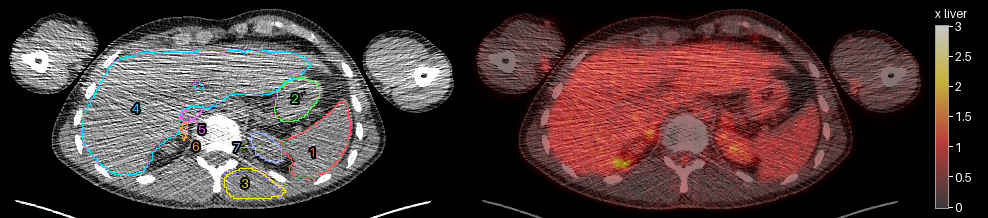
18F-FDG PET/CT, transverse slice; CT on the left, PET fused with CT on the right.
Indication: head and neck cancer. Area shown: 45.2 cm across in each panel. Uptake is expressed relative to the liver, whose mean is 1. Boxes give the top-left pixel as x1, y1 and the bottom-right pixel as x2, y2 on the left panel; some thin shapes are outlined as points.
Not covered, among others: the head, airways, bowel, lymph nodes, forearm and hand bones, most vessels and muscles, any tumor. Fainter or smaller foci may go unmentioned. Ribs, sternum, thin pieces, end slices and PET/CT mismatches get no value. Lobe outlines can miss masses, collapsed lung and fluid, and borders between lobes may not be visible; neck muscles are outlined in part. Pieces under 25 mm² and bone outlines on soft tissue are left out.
Abdomen.
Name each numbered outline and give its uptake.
1: spleen, mean uptake 0.8 times the liver's
2: stomach, mean uptake 0.8 times the liver's
3: left deep back muscles, mean uptake 0.2 times the liver's
4: liver, mean uptake on this slice 1.0 times the whole liver's mean
5: inferior vena cava
6: right adrenal gland
7: left kidney, mean uptake 1.3 times the liver's
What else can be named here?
Left adrenal gland: x1=254 y1=118 x2=261 y2=124
Aorta: x1=225 y1=104 x2=245 y2=120; mean uptake 0.8 times the liver's
Right deep back muscles: x1=155 y1=165 x2=211 y2=198; mean uptake 0.2 times the liver's
Left humerus: x1=413 y1=66 x2=438 y2=86; mean uptake 0.1 times the liver's
Right humerus: x1=22 y1=51 x2=49 y2=72; mean uptake 0.1 times the liver's
Vertebra: x1=201 y1=116 x2=240 y2=152 and outline 199,160 215,168 222,167 230,162 236,164 220,174 218,178 220,188 215,191 213,189 215,180 211,172 202,167 198,162
Right ribs: x1=104 y1=54 x2=117 y2=66 and x1=86 y1=83 x2=94 y2=98 and x1=75 y1=110 x2=81 y2=123 and x1=76 y1=136 x2=81 y2=152 and x1=95 y1=165 x2=108 y2=176 and x1=136 y1=176 x2=154 y2=182
Left ribs: x1=343 y1=64 x2=351 y2=76 and x1=353 y1=97 x2=360 y2=110 and x1=357 y1=124 x2=362 y2=137 and x1=347 y1=151 x2=356 y2=166 and x1=270 y1=172 x2=285 y2=181 and x1=315 y1=175 x2=329 y2=183
Further areas of uptake in the abdomen or pelvis: x1=149 y1=161 x2=159 y2=165; peak uptake 2.2 times the liver's mean.